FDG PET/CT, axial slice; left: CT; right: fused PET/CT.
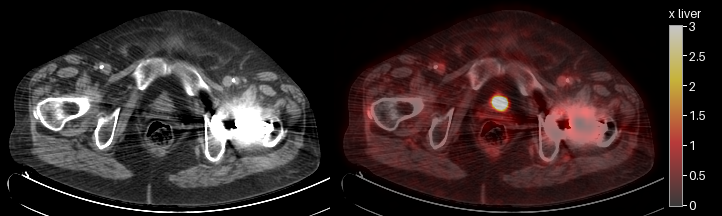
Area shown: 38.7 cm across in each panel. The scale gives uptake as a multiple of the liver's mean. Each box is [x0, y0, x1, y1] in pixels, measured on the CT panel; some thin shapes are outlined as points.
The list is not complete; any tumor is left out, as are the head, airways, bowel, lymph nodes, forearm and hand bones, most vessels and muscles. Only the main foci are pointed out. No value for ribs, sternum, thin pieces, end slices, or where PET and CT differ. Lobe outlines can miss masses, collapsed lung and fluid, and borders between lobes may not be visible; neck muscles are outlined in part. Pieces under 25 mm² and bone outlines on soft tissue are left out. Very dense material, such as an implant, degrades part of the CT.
Pelvic level.
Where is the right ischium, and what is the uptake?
At [95, 109, 118, 148]; mean uptake 0.3 times the liver's.
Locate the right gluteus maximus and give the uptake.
At [33, 133, 129, 178]; mean uptake 0.3 times the liver's.
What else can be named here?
Right femoral vein: [103, 64, 109, 72]
Right iliopsoas: [76, 74, 90, 89]
Urinary bladder: [153, 92, 171, 110]; peak over 3 x liver, where the scale ends
Right femoral artery: [94, 63, 103, 69]
Left gluteus maximus: [171, 146, 294, 187]; mean uptake 0.3 times the liver's
Left femoral artery: [233, 77, 240, 83]
Left hip bone: [204, 117, 228, 161] and [188, 69, 208, 95]; mean uptake 0.4 times the liver's
Left femoral vein: [222, 76, 232, 86]
Left femur: [234, 115, 282, 146] and [211, 115, 224, 131]; mean uptake 0.4 times the liver's
Right femur: [34, 96, 89, 130]; mean uptake 0.2 times the liver's
Right pubic bone: [133, 60, 155, 89]; mean uptake 0.4 times the liver's